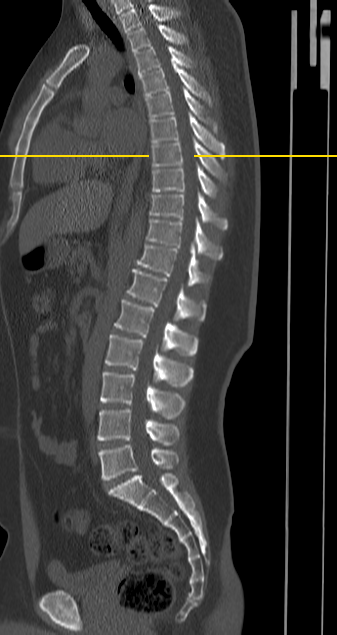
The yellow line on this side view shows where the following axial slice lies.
The line runs through the body of T7.
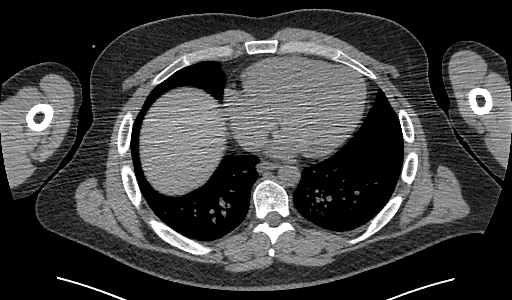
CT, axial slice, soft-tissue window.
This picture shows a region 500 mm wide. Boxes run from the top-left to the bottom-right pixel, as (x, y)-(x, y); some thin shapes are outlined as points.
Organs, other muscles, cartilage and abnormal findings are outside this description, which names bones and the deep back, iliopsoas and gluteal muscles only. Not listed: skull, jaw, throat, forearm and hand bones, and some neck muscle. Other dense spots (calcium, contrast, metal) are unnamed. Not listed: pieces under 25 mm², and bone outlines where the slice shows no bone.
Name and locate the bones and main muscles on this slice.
| Structure | Location |
|---|---|
| part of T6 | (269, 249)-(273, 255) |
| T7 | (254, 181)-(288, 217) and (254, 224)-(293, 241) |
| left rib 4 | (343, 58)-(376, 78) |
| left rib 5 | (400, 112)-(413, 141) |
| left rib 6 | (401, 153)-(416, 183) |
| left rib 7 | outline (395, 198) (400, 199) (399, 205) (384, 225) (354, 243) (348, 241) (364, 235) (381, 210) |
| right rib 4 | (152, 60)-(180, 83) |
| right rib 5 | (118, 115)-(131, 154) |
| right rib 6 | (123, 169)-(140, 206) |
| right rib 7 | outline (155, 222) (210, 251) (197, 254) (172, 245) (155, 231) |
| sternum | (245, 40)-(277, 53) |
| left humerus | (469, 88)-(492, 114) |
| right humerus | (26, 104)-(53, 131) |
| left paraspinal muscles | (278, 233)-(320, 257) |
| right paraspinal muscles | (228, 233)-(268, 260) |